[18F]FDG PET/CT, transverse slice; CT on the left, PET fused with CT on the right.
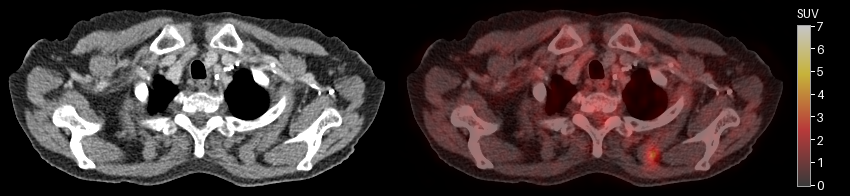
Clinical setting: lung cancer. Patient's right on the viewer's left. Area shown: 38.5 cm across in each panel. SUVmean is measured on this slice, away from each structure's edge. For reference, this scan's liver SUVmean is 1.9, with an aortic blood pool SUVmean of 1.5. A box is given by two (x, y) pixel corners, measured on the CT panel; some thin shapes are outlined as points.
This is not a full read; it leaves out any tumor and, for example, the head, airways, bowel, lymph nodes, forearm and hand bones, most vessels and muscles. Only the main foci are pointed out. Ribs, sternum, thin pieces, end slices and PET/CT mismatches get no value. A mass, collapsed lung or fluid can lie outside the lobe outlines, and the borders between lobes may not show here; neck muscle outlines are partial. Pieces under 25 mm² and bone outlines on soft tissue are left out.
Lower neck and top of the chest.
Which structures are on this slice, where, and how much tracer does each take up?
| Structure | Location | Uptake |
|---|---|---|
| upper lobe of the left lung | (225, 72)-(266, 118) | mean SUV 0.6, well below the liver |
| upper lobe of the right lung | (150, 78)-(175, 111) | - |
| left lobe of the thyroid | (203, 51)-(217, 67) | - |
| left paraspinal muscles | (205, 133)-(231, 157) | mean SUV 0.6 |
| right paraspinal muscles | (165, 132)-(191, 154) | mean SUV 0.8 |
| left clavicle | (212, 25)-(245, 52) | mean SUV 1.1 |
| right clavicle | (149, 27)-(183, 54) | mean SUV 1.3 |
| left scapula | outline (327, 108) (334, 109) (341, 122) (323, 132) (310, 168) (300, 169) (297, 167) (308, 148) (305, 142) (294, 139) | mean SUV 0.8 |
| right scapula | (52, 104)-(99, 168) | mean SUV 0.9 |
| vertebrae (parts of two levels) | (182, 93)-(218, 112) and (177, 115)-(187, 119) and outline (176, 117) (189, 120) (197, 129) (202, 129) (208, 121) (218, 124) (205, 135) (201, 157) (194, 154) (196, 144) (193, 136) (174, 122) and (210, 117)-(233, 135) and (163, 123)-(175, 134) | mean SUV 1.6 |
| right ribs | (136, 84)-(148, 101) and (145, 118)-(168, 129) | - |
| left ribs | (253, 70)-(268, 86) and outline (281, 99) (285, 99) (285, 104) (278, 115) (257, 128) (238, 131) (224, 118) (226, 116) (254, 121) (275, 107) | - |
Focal uptake in the lower neck or upper chest, left of the midline, at (251, 149)-(258, 159): SUV up to 3.5 here.